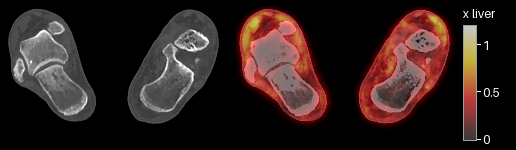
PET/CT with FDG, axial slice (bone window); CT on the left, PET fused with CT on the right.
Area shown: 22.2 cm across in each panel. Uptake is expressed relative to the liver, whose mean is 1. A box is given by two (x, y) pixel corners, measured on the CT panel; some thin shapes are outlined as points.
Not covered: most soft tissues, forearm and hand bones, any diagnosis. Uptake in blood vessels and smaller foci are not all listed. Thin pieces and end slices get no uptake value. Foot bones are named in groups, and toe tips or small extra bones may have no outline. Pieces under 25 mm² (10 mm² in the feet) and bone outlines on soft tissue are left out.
Ankle or foot level.
Right fibula at (13, 55)-(27, 81). The right tibia is at (47, 19)-(66, 37). The left tarsal bones are at (140, 29)-(208, 112), mean uptake 0.1 times the liver's. The right tarsal bones are at (20, 29)-(87, 115), mean uptake 0.1 times the liver's.